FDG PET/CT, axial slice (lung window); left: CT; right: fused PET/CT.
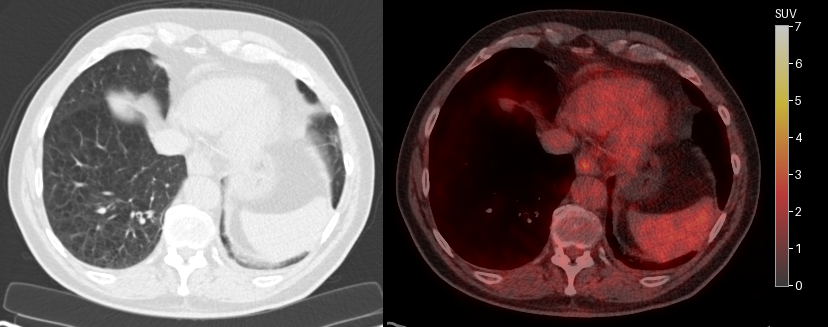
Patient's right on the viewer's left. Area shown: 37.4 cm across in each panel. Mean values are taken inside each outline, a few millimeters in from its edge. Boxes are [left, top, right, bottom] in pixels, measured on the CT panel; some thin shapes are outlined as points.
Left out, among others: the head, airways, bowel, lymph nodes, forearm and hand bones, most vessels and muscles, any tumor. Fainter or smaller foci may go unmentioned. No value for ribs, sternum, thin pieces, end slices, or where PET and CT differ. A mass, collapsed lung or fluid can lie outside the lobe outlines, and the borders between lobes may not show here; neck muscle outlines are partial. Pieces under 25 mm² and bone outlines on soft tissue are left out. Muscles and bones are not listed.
Level of the lung bases and upper abdomen.
| Structure | Location | Uptake |
|---|---|---|
| liver | [111, 97, 125, 112] | - |
| left lower lobe | [319, 142, 345, 207] and [220, 219, 234, 258] and [274, 254, 305, 267] and [236, 258, 264, 268] | - |
| right lower lobe | [42, 99, 187, 269] | SUVmean 0.4 |
| right middle lobe | [49, 48, 168, 121] | SUVmean 0.4 |
| left upper lobe | [310, 113, 339, 146] and [297, 80, 318, 103] | - |
| spleen | [240, 197, 327, 261] | SUVmean 2.2 |
| stomach | [229, 157, 276, 199] | SUVmean 0.8 |
| myocardium | [228, 94, 279, 156] | - |
| right atrium | [173, 105, 195, 129] | SUVmean 1.6 |
| right ventricle | [189, 77, 264, 130] | SUVmean 2.0 |
| aorta | [183, 176, 219, 207] | SUVmean 1.6 |
| inferior vena cava | [154, 128, 187, 153] | SUVmean 1.5 |